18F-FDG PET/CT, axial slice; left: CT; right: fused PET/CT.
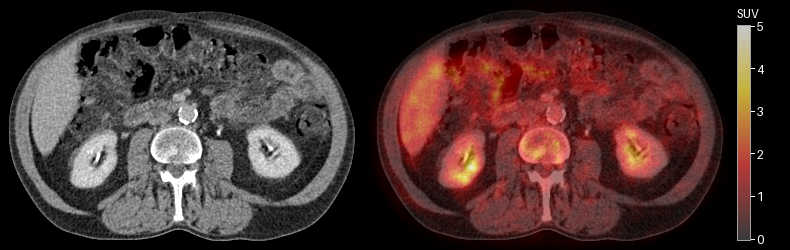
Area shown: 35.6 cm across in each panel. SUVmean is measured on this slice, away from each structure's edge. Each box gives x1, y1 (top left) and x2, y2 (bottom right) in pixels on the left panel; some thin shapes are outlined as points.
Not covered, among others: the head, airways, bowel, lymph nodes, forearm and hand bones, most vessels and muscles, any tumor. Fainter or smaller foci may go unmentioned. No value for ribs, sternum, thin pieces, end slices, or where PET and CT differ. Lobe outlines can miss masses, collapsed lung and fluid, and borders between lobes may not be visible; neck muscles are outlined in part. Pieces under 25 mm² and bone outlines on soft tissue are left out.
Abdomen.
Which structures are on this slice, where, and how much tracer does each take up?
| Structure | Location | Uptake |
|---|---|---|
| left kidney | x1=247 y1=126 x2=300 y2=176 | SUVmean 1.8 |
| right kidney | x1=71 y1=129 x2=116 y2=187 | SUVmean 2.2 |
| liver | x1=31 y1=45 x2=79 y2=155 | SUVmean 2.0 |
| aorta | x1=177 y1=103 x2=196 y2=122 | SUVmean 1.6 |
| inferior vena cava | x1=150 y1=114 x2=170 y2=124 | - |
| left deep back muscles | x1=185 y1=185 x2=247 y2=230 | SUVmean 0.7 |
| right deep back muscles | x1=105 y1=188 x2=172 y2=230 | SUVmean 0.8 |
| left psoas | x1=207 y1=140 x2=232 y2=176 | SUVmean 0.9 |
| right psoas | x1=127 y1=131 x2=149 y2=175 | SUVmean 0.9 |
| vertebra | x1=151 y1=126 x2=201 y2=162 and outline 165,172 169,172 174,179 183,176 184,172 193,172 195,187 192,182 185,182 181,188 181,219 174,219 174,188 170,181 162,179 | SUVmean 2.1 |
Increased uptake in or close to the right kidney lies at x1=100 y1=164 x2=106 y2=169; peak SUV 4.6 in this picture.